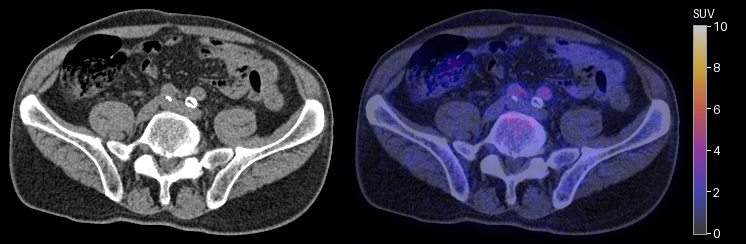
FDG PET/CT, axial view; CT on the left, PET fused with CT on the right.
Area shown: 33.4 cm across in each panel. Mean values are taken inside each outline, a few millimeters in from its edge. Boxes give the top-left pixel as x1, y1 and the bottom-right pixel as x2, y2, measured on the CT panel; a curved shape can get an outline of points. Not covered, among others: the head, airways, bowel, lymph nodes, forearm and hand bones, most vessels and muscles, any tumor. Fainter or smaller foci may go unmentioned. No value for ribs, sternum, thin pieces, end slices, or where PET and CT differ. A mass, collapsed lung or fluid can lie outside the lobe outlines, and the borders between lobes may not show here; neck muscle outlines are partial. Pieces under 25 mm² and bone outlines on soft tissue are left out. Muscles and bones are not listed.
Pelvis.
Left common iliac artery, x1=186 y1=88 x2=205 y2=107, mean SUV 2.6. Right common iliac artery: x1=159 y1=83 x2=177 y2=99. Left iliac vein x1=159 y1=100 x2=203 y2=119: mean SUV 1.8. The right common iliac vein is at x1=138 y1=100 x2=157 y2=121, mean SUV 1.6.